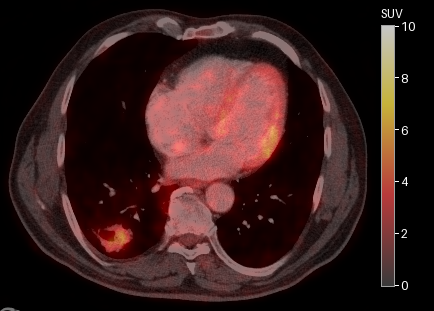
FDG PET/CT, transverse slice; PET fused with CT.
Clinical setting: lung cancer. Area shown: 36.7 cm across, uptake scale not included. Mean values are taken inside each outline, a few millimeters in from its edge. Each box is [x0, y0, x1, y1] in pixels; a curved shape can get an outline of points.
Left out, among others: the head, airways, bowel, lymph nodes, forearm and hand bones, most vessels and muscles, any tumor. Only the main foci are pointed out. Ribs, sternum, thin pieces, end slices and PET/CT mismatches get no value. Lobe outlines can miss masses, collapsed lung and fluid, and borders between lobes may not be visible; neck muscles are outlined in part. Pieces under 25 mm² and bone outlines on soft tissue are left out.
The slice passes through the chest.
[{"structure": "left lower lobe", "location": "[218, 163, 318, 266]", "uptake": "SUVmean 0.7"}, {"structure": "right lower lobe", "location": "[67, 151, 177, 258]", "uptake": "SUVmean 0.9"}, {"structure": "right middle lobe", "location": "[65, 34, 195, 179]", "uptake": "SUVmean 0.4"}, {"structure": "left upper lobe", "location": "[261, 63, 323, 172]", "uptake": "SUVmean 0.5"}, {"structure": "myocardium", "location": "outline 259,62 277,66 283,74 289,91 289,106 283,136 272,155 258,166 247,167 242,163 264,147 278,118 279,90 273,77 267,72 254,73 244,85 232,112 214,124 209,132 207,123 228,86", "uptake": "SUVmean 3.5"}, {"structure": "left atrium", "location": "[168, 140, 243, 178]", "uptake": "SUVmean 2.1"}, {"structure": "right atrium", "location": "[145, 83, 203, 156]", "uptake": "SUVmean 2.2"}, {"structure": "left ventricle", "location": "[208, 73, 278, 161]", "uptake": "SUVmean 2.6"}, {"structure": "right ventricle", "location": "[176, 54, 253, 126]", "uptake": "SUVmean 1.9"}, {"structure": "aorta", "location": "[205, 183, 233, 212]", "uptake": "SUVmean 2.1"}, {"structure": "left deep back muscles", "location": "[198, 257, 237, 284]", "uptake": "SUVmean 1.0"}, {"structure": "right deep back muscles", "location": "[139, 256, 184, 278]", "uptake": "SUVmean 0.7"}, {"structure": "sternum", "location": "[182, 25, 218, 39]"}, {"structure": "vertebrae (parts of three levels)", "location": "[174, 187, 190, 193] and [173, 191, 183, 195] and [170, 202, 212, 236] and [168, 245, 209, 258] and [187, 262, 193, 270]"}, {"structure": "right ribs", "location": "[61, 77, 73, 113] and [57, 136, 64, 166] and outline 64,196 69,200 81,238 90,252 97,259 110,264 99,263 74,235 65,213 62,198"}, {"structure": "left ribs", "location": "[319, 82, 329, 112] and [324, 128, 330, 156] and [313, 177, 323, 212] and outline 213,232 222,251 245,268 266,268 284,259 272,272 264,275 243,273 231,267 217,254 209,240"}]
Focal uptake in the chest, right of the midline, at [107, 230, 127, 247]: peak SUV 5.7 in this picture.